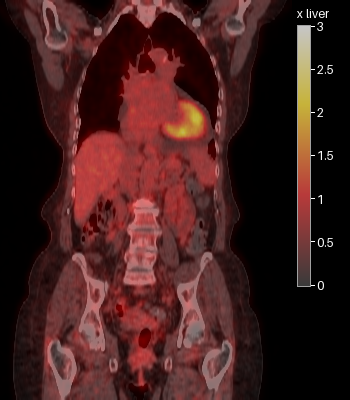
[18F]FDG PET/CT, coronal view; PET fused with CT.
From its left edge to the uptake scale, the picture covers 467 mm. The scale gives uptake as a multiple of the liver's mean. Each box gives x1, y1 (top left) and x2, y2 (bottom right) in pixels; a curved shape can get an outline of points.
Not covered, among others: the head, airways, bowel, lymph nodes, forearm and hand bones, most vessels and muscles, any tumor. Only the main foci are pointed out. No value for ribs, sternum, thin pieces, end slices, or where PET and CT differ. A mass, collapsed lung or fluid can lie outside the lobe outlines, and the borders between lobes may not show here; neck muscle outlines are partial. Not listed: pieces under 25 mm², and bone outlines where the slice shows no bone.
The plane lies in the middle of the trunk.
The left adrenal gland is at x1=162 y1=172 x2=164 y2=177. The liver is at x1=74 y1=134 x2=126 y2=224 and x1=136 y1=156 x2=141 y2=165, mean uptake on this slice 1.0 times the whole liver's mean. The left lower lobe is at x1=209 y1=141 x2=215 y2=155 and x1=211 y1=116 x2=215 y2=127. Right lower lobe x1=78 y1=103 x2=120 y2=146: mean uptake 0.3 times the liver's. The right middle lobe is at x1=79 y1=84 x2=121 y2=105, mean uptake 0.3 times the liver's. The left upper lobe is at x1=149 y1=12 x2=217 y2=115, mean uptake 0.3 times the liver's. Right upper lobe x1=83 y1=16 x2=147 y2=86: mean uptake 0.3 times the liver's. Pancreas: x1=171 y1=175 x2=178 y2=183. Spleen, x1=181 y1=147 x2=213 y2=183, mean uptake 0.8 times the liver's. Stomach, x1=165 y1=159 x2=180 y2=171, mean uptake 0.9 times the liver's. Myocardium, outline 180,100 189,100 190,103 195,103 201,109 204,133 198,137 198,140 177,140 176,136 167,136 166,133 163,133 162,125 168,131 172,131 173,134 186,134 187,137 190,137 191,134 198,133 198,119 195,112 192,108 187,108 186,105 176,105, peak uptake 2.2 times the liver's mean. The left atrium is at x1=129 y1=84 x2=174 y2=124, mean uptake 0.9 times the liver's. Right atrium x1=121 y1=112 x2=146 y2=136: mean uptake 0.9 times the liver's. Left ventricle, x1=165 y1=106 x2=198 y2=136, mean uptake 1.4 times the liver's. The aorta is at x1=143 y1=156 x2=159 y2=190 and x1=152 y1=50 x2=165 y2=58, mean uptake 0.8 times the liver's. Inferior vena cava x1=119 y1=131 x2=138 y2=199: mean uptake 0.8 times the liver's. Pulmonary artery x1=127 y1=75 x2=148 y2=86 and x1=158 y1=62 x2=171 y2=77: mean uptake 0.8 times the liver's. Left gluteus medius x1=201 y1=259 x2=230 y2=336: mean uptake 0.3 times the liver's. Right gluteus medius, x1=49 y1=259 x2=80 y2=336, mean uptake 0.4 times the liver's. Left gluteus minimus at outline 199,294 200,299 202,300 202,305 208,312 212,330 209,330 205,324 201,306 198,305. Right gluteus minimus: outline 83,294 85,297 85,305 82,309 82,315 80,316 77,330 75,333 71,333 73,325 78,318 78,312 81,311 81,297. The left psoas is at x1=161 y1=225 x2=176 y2=265, mean uptake 0.4 times the liver's. Left iliopsoas at x1=177 y1=262 x2=197 y2=280. The right psoas is at x1=109 y1=222 x2=124 y2=255, mean uptake 0.5 times the liver's. Right iliopsoas at x1=91 y1=256 x2=97 y2=261. The left ilium and acetabulum are at outline 204,253 211,253 212,258 201,272 195,291 195,299 204,327 203,330 192,330 191,333 186,334 191,341 190,346 177,346 179,328 184,311 177,293 178,287 179,284 187,284 188,281 193,281 197,277, mean uptake 0.5 times the liver's. Left inferior pubic (ischiopubic) ramus: x1=163 y1=356 x2=171 y2=371. Right ilium and acetabulum, x1=72 y1=253 x2=104 y2=349, mean uptake 0.6 times the liver's. Right inferior pubic (ischiopubic) ramus and ischium at x1=110 y1=359 x2=117 y2=371. The sacrum is at x1=124 y1=269 x2=155 y2=283, mean uptake 0.7 times the liver's. The left clavicle is at x1=192 y1=19 x2=200 y2=24. Right clavicle: x1=94 y1=28 x2=101 y2=33. Left femur x1=202 y1=341 x2=232 y2=390 and x1=185 y1=325 x2=204 y2=343: mean uptake 0.3 times the liver's. Right femur x1=48 y1=341 x2=76 y2=399 and x1=79 y1=325 x2=94 y2=343: mean uptake 0.3 times the liver's. Left humerus, x1=225 y1=0 x2=250 y2=33, mean uptake 0.2 times the liver's. Right humerus x1=43 y1=0 x2=66 y2=49: mean uptake 0.3 times the liver's. Vertebrae (parts of 7 levels) x1=132 y1=0 x2=138 y2=2 and x1=154 y1=0 x2=161 y2=2 and x1=138 y1=3 x2=161 y2=21 and x1=142 y1=19 x2=150 y2=27 and x1=134 y1=200 x2=150 y2=205 and x1=129 y1=209 x2=158 y2=227 and x1=129 y1=231 x2=159 y2=249 and x1=124 y1=250 x2=155 y2=268: mean uptake 0.7 times the liver's. Right ribs at x1=124 y1=6 x2=132 y2=11 and x1=108 y1=16 x2=118 y2=33 and x1=93 y1=47 x2=96 y2=55 and x1=82 y1=72 x2=85 y2=80 and x1=78 y1=87 x2=80 y2=96 and x1=74 y1=106 x2=77 y2=115 and x1=76 y1=119 x2=80 y2=127 and x1=74 y1=131 x2=77 y2=140 and x1=72 y1=144 x2=76 y2=155 and x1=72 y1=166 x2=74 y2=174 and x1=72 y1=187 x2=74 y2=196. Left ribs: outline 170,3 173,9 176,9 177,12 180,12 180,15 184,19 184,24 182,21 180,21 179,18 176,18 176,16 173,15 172,11 163,11 162,6 169,6 and x1=198 y1=37 x2=204 y2=46 and x1=211 y1=56 x2=215 y2=65 and x1=215 y1=72 x2=219 y2=80 and x1=219 y1=91 x2=222 y2=99 and x1=217 y1=106 x2=221 y2=115 and x1=216 y1=122 x2=219 y2=133 and x1=215 y1=141 x2=218 y2=152 and x1=215 y1=166 x2=219 y2=177 and x1=214 y1=191 x2=216 y2=199.